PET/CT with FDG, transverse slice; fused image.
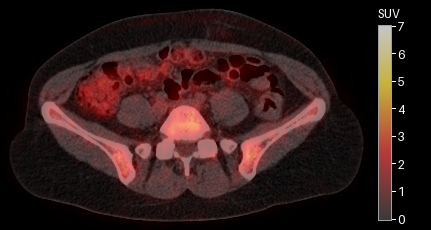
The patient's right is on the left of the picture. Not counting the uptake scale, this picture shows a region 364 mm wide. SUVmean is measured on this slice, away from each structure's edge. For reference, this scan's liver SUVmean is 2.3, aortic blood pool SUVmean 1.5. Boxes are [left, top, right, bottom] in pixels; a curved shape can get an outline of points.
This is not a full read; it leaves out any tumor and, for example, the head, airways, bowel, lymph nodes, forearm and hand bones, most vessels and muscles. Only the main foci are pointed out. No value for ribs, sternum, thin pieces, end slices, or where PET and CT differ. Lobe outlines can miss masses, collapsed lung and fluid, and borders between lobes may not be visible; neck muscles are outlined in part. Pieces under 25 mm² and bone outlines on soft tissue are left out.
Pelvis.
Left iliac artery at [196, 93, 206, 101]. Right iliac artery: [155, 91, 166, 101]. The left iliac vein is at [182, 97, 201, 109]. Right iliac vein at [153, 102, 166, 116]. Left deep back muscles, [193, 161, 238, 195], SUVmean 0.6. Right deep back muscles, [136, 161, 183, 197], SUVmean 0.6. Left gluteus medius outline 306,122 314,125 308,138 277,163 261,169 259,162 264,153 282,136: SUVmean 0.5. The right gluteus medius is at outline 52,125 71,131 103,151 114,165 114,172 109,175 68,152 50,133, SUVmean 0.5. Left psoas [209, 91, 246, 123]: SUVmean 0.6. Left iliacus: [247, 119, 286, 135]. Right psoas [118, 96, 154, 126]: SUVmean 0.6. Right iliacus at outline 70,113 109,128 117,134 118,138 99,135 79,126. Left ilium, outline 315,97 321,97 325,102 323,115 279,136 258,157 251,180 242,176 239,172 244,155 242,142 291,121, SUVmean 2.0. Right ilium outline 45,101 54,102 65,116 84,130 128,148 134,178 128,184 122,183 115,164 101,147 67,127 45,120 41,112: SUVmean 2.0. Sacrum: [135, 144, 151, 158] and [219, 139, 237, 153] and [156, 142, 172, 152] and [204, 141, 215, 150]. Vertebra [161, 107, 208, 138] and [199, 147, 214, 156] and [161, 150, 171, 158] and [182, 157, 189, 173]: SUVmean 2.8.